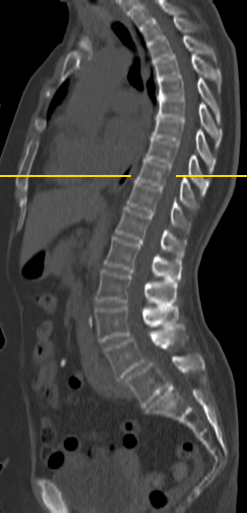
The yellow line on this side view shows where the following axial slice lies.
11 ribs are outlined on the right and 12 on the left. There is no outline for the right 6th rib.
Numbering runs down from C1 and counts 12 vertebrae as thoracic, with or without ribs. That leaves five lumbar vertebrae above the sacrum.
The slice is at T10.
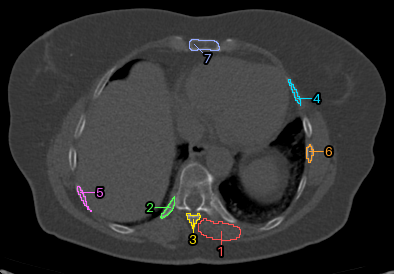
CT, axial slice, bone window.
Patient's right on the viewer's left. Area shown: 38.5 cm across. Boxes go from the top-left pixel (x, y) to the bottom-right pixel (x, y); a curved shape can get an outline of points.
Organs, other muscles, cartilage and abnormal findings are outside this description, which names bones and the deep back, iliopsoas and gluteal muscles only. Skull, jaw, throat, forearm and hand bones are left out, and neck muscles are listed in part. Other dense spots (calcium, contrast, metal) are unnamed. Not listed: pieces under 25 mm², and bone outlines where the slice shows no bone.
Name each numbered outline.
1: left deep back muscles
2: right 10th rib
3: T9 vertebra
4: left 5th rib
5: right 8th rib
6: left 7th rib
7: sternum
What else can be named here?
T10 vertebra: (177, 164) to (216, 215)
Left 6th rib: (303, 118) to (311, 137)
Left 8th rib: (295, 178) to (305, 200)
Left 9th rib: (260, 216) to (282, 229)
Left 10th rib: (214, 196) to (235, 222)
Right 5th rib: (94, 69) to (113, 98) and (75, 116) to (83, 137)
Right 7th rib: (69, 149) to (76, 171)
Right 9th rib: (110, 224) to (133, 232)
Right deep back muscles: (146, 216) to (188, 240)